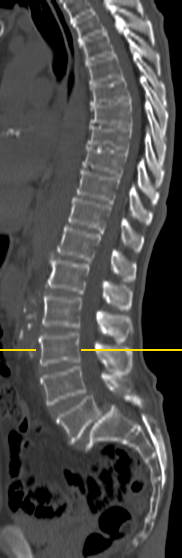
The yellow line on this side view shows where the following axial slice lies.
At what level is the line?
The line crosses the L3 vertebral body.
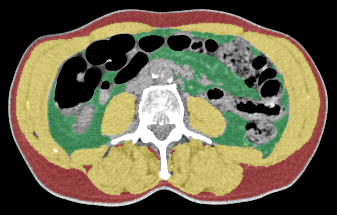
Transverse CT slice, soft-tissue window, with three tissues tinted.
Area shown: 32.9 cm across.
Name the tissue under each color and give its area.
Green: visceral fat, 61 cm²
Yellow: skeletal muscle, 179 cm²
Red: subcutaneous fat, 79 cm²